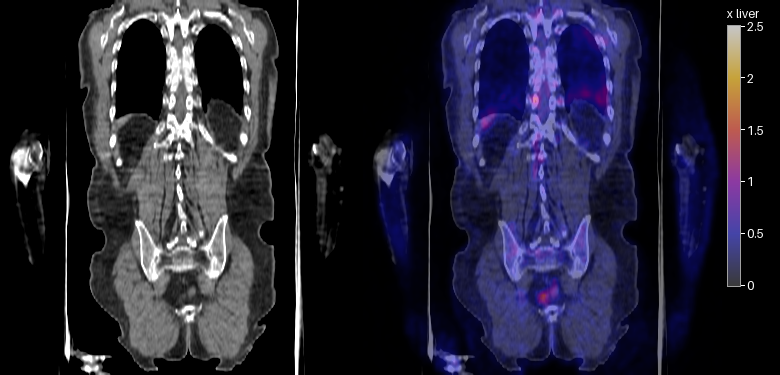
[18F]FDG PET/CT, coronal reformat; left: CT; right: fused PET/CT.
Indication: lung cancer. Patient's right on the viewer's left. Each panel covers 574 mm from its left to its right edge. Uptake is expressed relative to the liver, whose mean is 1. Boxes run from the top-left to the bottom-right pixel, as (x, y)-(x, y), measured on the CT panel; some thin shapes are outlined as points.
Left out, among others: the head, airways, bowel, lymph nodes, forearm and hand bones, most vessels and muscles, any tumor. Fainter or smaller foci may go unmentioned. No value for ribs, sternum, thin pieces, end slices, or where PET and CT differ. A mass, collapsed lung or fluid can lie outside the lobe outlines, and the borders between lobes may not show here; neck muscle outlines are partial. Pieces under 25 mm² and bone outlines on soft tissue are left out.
The plane lies in the back part of the trunk.
Liver: (120, 116)-(127, 124). Lower lobe of the left lung (195, 25)-(243, 105): about 0.5 x liver. Lower lobe of the right lung (116, 19)-(165, 118): about 0.3 x liver. Left paraspinal muscles (183, 137)-(225, 230) and (180, 0)-(197, 18): about 0.3 x liver. Right paraspinal muscles (136, 156)-(178, 240) and (156, 0)-(174, 15): about 0.3 x liver. Left gluteus maximus, (200, 241)-(251, 352), about 0.3 x liver. Right gluteus maximus, (114, 244)-(176, 352), about 0.3 x liver. Left gluteus medius at (227, 228)-(236, 246). Right gluteus medius at (131, 228)-(138, 249). Left iliac bone (209, 216)-(226, 274): about 0.6 x liver. Right iliac bone (136, 222)-(156, 277): about 0.6 x liver. Sacrum and coccyx, (152, 237)-(215, 280) and (181, 306)-(199, 321) and (167, 237)-(177, 249), about 0.5 x liver. The right humerus is at (39, 147)-(41, 155). Left scapula at outline (229, 9) (231, 9) (231, 11) (232, 12) (238, 12) (238, 15) (239, 16) (243, 16) (243, 24) (244, 25) (244, 27) (246, 28) (246, 30) (247, 31) (251, 31) (251, 33) (253, 34) (253, 43) (250, 43) (250, 41) (248, 40) (248, 37) (246, 36) (246, 34) (244, 33) (244, 25) (243, 24) (243, 22) (241, 21) (241, 19) (240, 18) (236, 18) (236, 16) (235, 15) (230, 15). Right scapula at outline (120, 9) (123, 9) (122, 15) (120, 15) (119, 18) (114, 19) (111, 30) (108, 31) (106, 43) (104, 46) (101, 46) (101, 37) (103, 34) (107, 33) (111, 24) (111, 19) (116, 15) (116, 12) (120, 11). Vertebrae (parts of 14 levels): (176, 0)-(178, 5) and (174, 9)-(179, 18) and outline (193, 9) (197, 9) (198, 18) (193, 18) (192, 21) (189, 21) (187, 27) (184, 24) (180, 24) (179, 21) (176, 21) (175, 24) (166, 24) (165, 21) (158, 21) (158, 12) (163, 12) (163, 15) (167, 16) (168, 19) (188, 19) and (168, 25)-(173, 40) and (181, 25)-(187, 36) and (169, 47)-(190, 61) and (171, 62)-(192, 77) and (170, 78)-(178, 90) and (185, 78)-(191, 93) and (169, 94)-(174, 108) and (185, 97)-(192, 108) and (167, 112)-(196, 140) and (188, 131)-(193, 146) and (154, 134)-(171, 146) and (175, 144)-(183, 158) and (163, 153)-(167, 158) and (175, 166)-(180, 177) and (177, 184)-(182, 199) and (178, 203)-(185, 218) and (180, 222)-(185, 230). Right ribs: (138, 12)-(156, 21) and (118, 19)-(134, 33) and (161, 25)-(167, 36) and (113, 41)-(120, 52) and (166, 47)-(169, 55) and (112, 59)-(116, 71) and (167, 62)-(169, 68) and (166, 75)-(170, 86) and (111, 81)-(114, 96) and (163, 94)-(167, 105) and (109, 106)-(114, 121) and (156, 122)-(165, 133) and (109, 134)-(114, 146) and (116, 159)-(120, 165). Left ribs at outline (205, 12) (219, 12) (220, 16) (225, 16) (225, 18) (228, 19) (231, 27) (229, 27) (228, 24) (225, 24) (224, 21) (218, 21) (217, 18) (209, 18) (208, 15) (205, 15) and (191, 25)-(200, 33) and (232, 34)-(242, 49) and (188, 41)-(192, 52) and (241, 56)-(246, 71) and (190, 59)-(193, 65) and (192, 75)-(196, 83) and (244, 81)-(249, 93) and (195, 97)-(200, 105) and (244, 106)-(249, 118) and (199, 125)-(210, 140) and (241, 134)-(246, 146) and (227, 156)-(236, 161).